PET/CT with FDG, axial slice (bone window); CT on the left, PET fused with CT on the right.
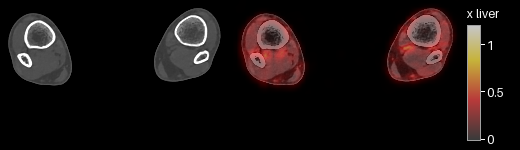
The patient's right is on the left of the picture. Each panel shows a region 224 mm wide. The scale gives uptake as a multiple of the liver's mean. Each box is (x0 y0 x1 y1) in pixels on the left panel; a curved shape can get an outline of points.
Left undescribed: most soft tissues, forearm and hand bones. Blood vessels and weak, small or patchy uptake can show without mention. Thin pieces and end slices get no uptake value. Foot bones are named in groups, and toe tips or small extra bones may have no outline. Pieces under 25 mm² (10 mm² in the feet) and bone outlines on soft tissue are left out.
The slice passes through the lower legs.
| Structure | Location | Uptake |
|---|---|---|
| left fibula | (193 49 209 63) | - |
| right fibula | (17 52 31 66) | - |
| left tibia | (175 15 208 46) | mean uptake 0.1 times the liver's |
| right tibia | (23 19 56 48) | mean uptake 0.1 times the liver's |